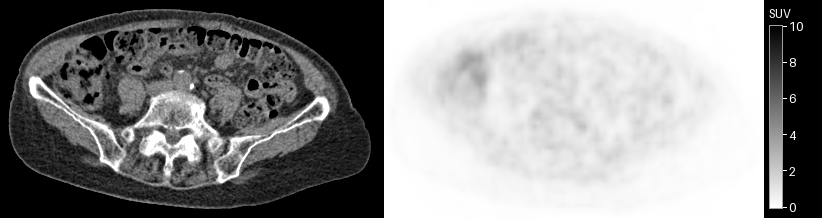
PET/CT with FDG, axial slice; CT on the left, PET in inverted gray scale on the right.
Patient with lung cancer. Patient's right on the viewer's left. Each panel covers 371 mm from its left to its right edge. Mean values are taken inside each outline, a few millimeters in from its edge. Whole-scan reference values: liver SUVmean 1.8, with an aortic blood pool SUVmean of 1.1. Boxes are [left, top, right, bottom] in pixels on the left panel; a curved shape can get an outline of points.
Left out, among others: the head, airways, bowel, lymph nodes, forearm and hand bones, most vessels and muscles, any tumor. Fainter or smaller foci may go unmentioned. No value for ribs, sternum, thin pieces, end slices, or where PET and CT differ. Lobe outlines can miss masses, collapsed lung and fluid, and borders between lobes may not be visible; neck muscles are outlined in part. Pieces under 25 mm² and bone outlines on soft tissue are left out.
The slice passes through the pelvis.
| Structure | Location | Uptake |
|---|---|---|
| aorta | [175, 72, 188, 83] | - |
| left common iliac artery | [188, 83, 194, 89] | - |
| right common iliac vein | [149, 87, 156, 92] | - |
| left paraspinal muscles | [175, 163, 211, 186] | mean SUV 1.0 |
| right paraspinal muscles | [126, 149, 162, 182] | mean SUV 0.8 |
| right gluteus maximus | [81, 158, 97, 165] | - |
| left gluteus medius | [246, 123, 317, 165] | mean SUV 0.7 |
| right gluteus medius | outline 40,101 56,107 90,133 96,151 69,139 44,119 37,108 | mean SUV 0.8 |
| left psoas muscle | [212, 86, 240, 117] | mean SUV 1.1 |
| left iliacus muscle | outline 297,110 293,119 284,125 275,126 270,131 256,134 240,132 241,127 259,126 272,118 | - |
| right psoas muscle | [118, 78, 143, 111] | mean SUV 1.1 |
| right iliacus muscle | [66, 100, 100, 119] | - |
| left iliac bone | outline 318,95 324,95 330,106 324,119 311,120 258,142 243,158 237,176 218,182 214,163 228,153 232,138 268,135 293,120 | mean SUV 1.0 |
| right iliac bone | outline 32,75 37,75 81,117 103,124 113,132 117,145 125,150 119,171 101,162 97,141 85,126 53,103 32,96 29,91 | mean SUV 1.1 |
| sacrum | [208, 137, 223, 151] and [121, 127, 134, 142] | - |
| vertebra | [134, 93, 216, 137] and [148, 133, 191, 174] | mean SUV 1.6 |